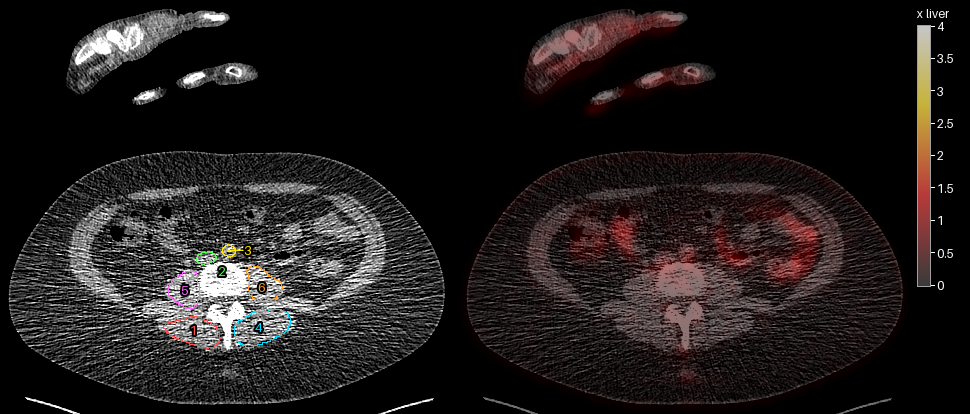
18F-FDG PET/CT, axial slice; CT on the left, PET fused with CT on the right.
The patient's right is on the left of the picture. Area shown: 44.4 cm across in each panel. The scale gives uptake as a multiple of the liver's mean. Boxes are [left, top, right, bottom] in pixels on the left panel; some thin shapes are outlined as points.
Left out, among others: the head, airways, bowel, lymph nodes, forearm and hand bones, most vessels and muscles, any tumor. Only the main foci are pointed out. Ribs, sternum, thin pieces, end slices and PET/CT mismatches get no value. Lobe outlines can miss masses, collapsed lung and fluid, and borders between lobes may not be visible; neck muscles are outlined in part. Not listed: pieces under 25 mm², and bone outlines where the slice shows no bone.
The slice passes through the abdomen.
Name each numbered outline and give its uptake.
1: right deep back muscles, mean uptake 0.2 times the liver's
2: inferior vena cava
3: aorta
4: left deep back muscles, mean uptake 0.1 times the liver's
5: right psoas, mean uptake 0.2 times the liver's
6: left psoas, mean uptake 0.2 times the liver's
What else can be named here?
Vertebrae (parts of two levels): [200, 263, 245, 295] and [232, 302, 244, 315] and [208, 305, 217, 316] and outline 232,309 236,309 239,318 231,320 230,344 226,347 225,329 219,322 212,321 212,316 217,311 223,317 227,317; mean uptake 0.5 times the liver's